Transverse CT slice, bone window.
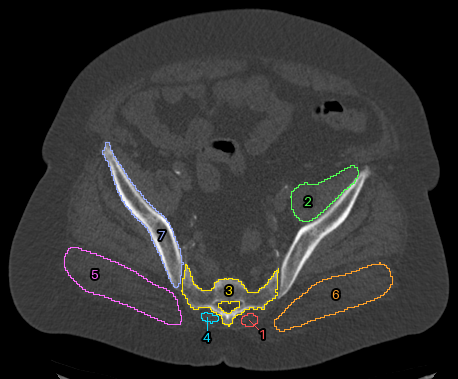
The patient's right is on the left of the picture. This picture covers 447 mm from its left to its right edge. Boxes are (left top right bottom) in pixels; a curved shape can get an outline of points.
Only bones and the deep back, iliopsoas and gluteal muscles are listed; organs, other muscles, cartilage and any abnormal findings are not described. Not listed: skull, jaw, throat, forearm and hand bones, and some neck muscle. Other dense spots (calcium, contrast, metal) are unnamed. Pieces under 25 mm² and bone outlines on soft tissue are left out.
Pelvic level.
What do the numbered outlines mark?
1: left deep back muscles
2: left iliopsoas
3: sacrum
4: right deep back muscles
5: right gluteus maximus
6: left gluteus maximus
7: right ilium
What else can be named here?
Left ilium: outline 365,167 370,174 364,179 349,214 321,239 289,289 278,297 282,261 299,228 323,213 355,183
Left gluteus medius: (316 193 401 269)
Right gluteus medius: outline 82,178 92,182 96,200 107,217 153,251 158,256 158,263 145,266 74,237 71,216 77,182
Left gluteus minimus: outline 367,181 374,181 380,192 366,217 352,232 334,243 327,243 331,231 351,214 359,191
Right gluteus minimus: outline 96,164 104,165 116,197 143,225 146,237 136,234 108,209 94,180
Right iliopsoas: (121 156 178 214)